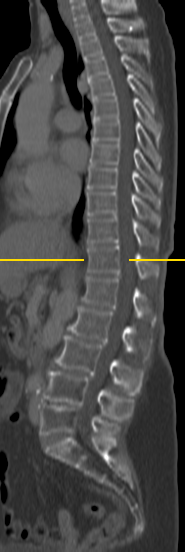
Sagittal CT along the spine; the yellow line, broken over the vertebra, marks the level of the next picture.
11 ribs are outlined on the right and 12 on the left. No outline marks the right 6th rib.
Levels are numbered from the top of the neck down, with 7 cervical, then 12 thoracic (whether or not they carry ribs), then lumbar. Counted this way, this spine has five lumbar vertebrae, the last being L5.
The line crosses the T12 vertebral body.
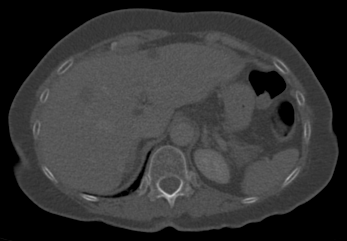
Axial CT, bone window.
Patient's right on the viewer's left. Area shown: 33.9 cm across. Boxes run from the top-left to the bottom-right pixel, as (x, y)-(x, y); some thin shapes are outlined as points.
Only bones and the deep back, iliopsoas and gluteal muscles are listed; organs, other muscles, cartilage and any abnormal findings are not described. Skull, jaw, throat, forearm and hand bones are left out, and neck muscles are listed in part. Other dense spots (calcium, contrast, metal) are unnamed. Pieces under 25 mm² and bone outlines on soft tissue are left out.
The T12 vertebra is at (148, 145)-(192, 207). Left 7th rib: (273, 59)-(287, 72). Left 8th rib: (296, 91)-(304, 104). Left 9th rib at (305, 120)-(310, 139). Left 10th rib at (284, 167)-(299, 186). The left 11th rib is at (243, 197)-(258, 203). Left 12th rib at (190, 175)-(194, 183). Right 7th rib: (59, 59)-(72, 72). Right 8th rib at (40, 88)-(49, 101). Right 9th rib: (33, 120)-(39, 136). The right 10th rib is at (42, 165)-(56, 181). The right 11th rib is at (80, 193)-(96, 200). Right 12th rib at (139, 177)-(147, 193). The left deep back muscles are at (176, 193)-(232, 216). Right deep back muscles at (108, 197)-(167, 216).